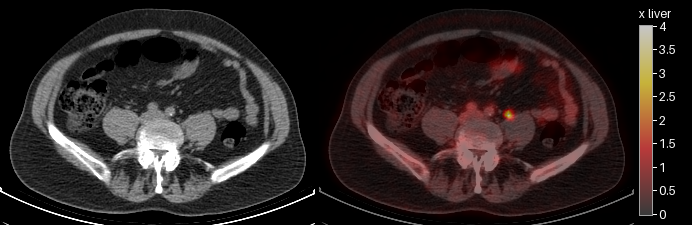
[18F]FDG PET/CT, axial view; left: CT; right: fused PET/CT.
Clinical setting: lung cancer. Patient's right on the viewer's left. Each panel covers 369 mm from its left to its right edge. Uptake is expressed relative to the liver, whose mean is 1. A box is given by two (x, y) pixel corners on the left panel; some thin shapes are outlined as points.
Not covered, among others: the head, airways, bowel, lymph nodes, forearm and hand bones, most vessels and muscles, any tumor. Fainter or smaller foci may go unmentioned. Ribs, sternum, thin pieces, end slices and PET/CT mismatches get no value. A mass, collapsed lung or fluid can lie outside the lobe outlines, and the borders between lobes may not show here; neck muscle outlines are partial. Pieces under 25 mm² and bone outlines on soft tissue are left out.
Level of the iliac crests.
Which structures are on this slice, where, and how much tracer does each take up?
Left common iliac artery at (165, 107)-(174, 116). The right common iliac artery is at (147, 103)-(157, 112). Left common iliac vein: (152, 111)-(164, 117). The right common iliac vein is at (140, 111)-(151, 121). Left deep back muscles, (165, 173)-(206, 201), mean uptake 0.3 times the liver's. The right deep back muscles are at (110, 168)-(154, 200), mean uptake 0.4 times the liver's. Right gluteus medius: outline (56, 146) (67, 151) (82, 163) (87, 170) (81, 170) (65, 160) (57, 152). The left psoas is at (184, 114)-(213, 146), mean uptake 0.3 times the liver's. Right psoas, (104, 109)-(137, 141), mean uptake 0.4 times the liver's. The left ilium is at outline (263, 146) (266, 149) (262, 155) (245, 169) (221, 181) (213, 179) (217, 170), mean uptake 0.6 times the liver's. Right ilium outline (50, 125) (86, 154) (102, 163) (108, 171) (106, 178) (100, 179) (58, 143) (49, 132): mean uptake 0.7 times the liver's. The vertebrae (parts of two levels) are at outline (153, 123) (171, 125) (181, 135) (181, 143) (176, 149) (180, 158) (177, 165) (172, 169) (170, 158) (167, 157) (159, 167) (160, 192) (155, 190) (158, 184) (155, 159) (159, 162) (167, 154) (167, 149) (149, 148) (151, 156) (147, 157) (144, 166) (134, 154) (114, 159) (118, 153) (135, 148) (139, 132) and (145, 157)-(151, 167) and (165, 158)-(171, 170).
There is also increased uptake at (186, 111)-(192, 117) (peak uptake 3.7 times the liver's mean), outside the named organs.